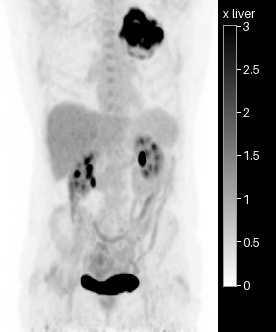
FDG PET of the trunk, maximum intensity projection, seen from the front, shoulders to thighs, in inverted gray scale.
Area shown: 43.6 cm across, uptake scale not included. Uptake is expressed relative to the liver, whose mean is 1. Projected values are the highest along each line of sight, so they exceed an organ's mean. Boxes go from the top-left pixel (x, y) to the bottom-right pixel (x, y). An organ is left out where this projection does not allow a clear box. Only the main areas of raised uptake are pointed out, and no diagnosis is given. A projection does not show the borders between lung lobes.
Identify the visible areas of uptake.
From top to bottom:
- Liver: (44, 101) to (137, 180); projected value about 1.1 x the liver's mean
- Spleen: (130, 104) to (178, 152); projected value about 0.7 x the liver's mean
- Left kidney: (129, 131) to (164, 182); peak above 3 times the liver's mean, the top of the scale
- Right kidney: (67, 149) to (98, 195); peak above 3 times the liver's mean, the top of the scale
- Urinary bladder: (80, 271) to (140, 297); peak above 3 times the liver's mean, the top of the scale
Increased uptake in the chest, left of the midline covers (118, 6) to (164, 51) (peak above 3 times the liver's mean, the top of the scale).